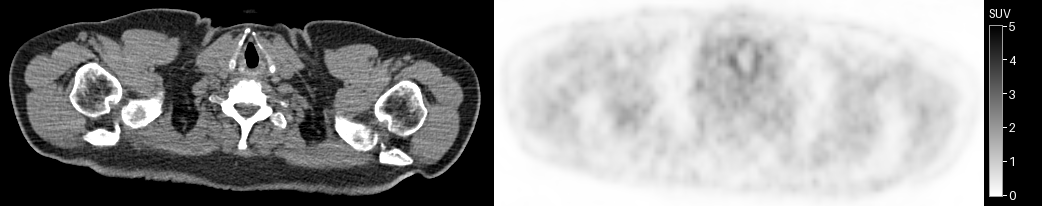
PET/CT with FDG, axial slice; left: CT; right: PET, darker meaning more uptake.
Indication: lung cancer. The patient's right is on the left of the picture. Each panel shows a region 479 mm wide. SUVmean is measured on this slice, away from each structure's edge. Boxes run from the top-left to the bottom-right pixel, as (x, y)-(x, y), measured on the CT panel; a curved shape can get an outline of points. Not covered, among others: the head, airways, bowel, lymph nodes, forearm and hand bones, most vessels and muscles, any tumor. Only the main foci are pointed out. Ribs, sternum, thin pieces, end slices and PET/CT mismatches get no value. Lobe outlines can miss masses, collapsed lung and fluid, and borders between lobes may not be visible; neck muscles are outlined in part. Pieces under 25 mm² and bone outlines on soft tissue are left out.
The slice passes through the lower neck.
Anatomy and uptake:
Left deep back muscles (part): (251, 123)-(279, 152); SUVmean 0.8
Right deep back muscles (part): (208, 117)-(236, 147); SUVmean 0.8
Left clavicle: (335, 115)-(377, 149); SUVmean 1.0
Right clavicle: (122, 92)-(162, 127); SUVmean 1.5
Left humerus: (375, 80)-(426, 135); SUVmean 0.6
Right humerus: (70, 63)-(120, 117); SUVmean 0.8
Left scapula: (380, 145)-(410, 164); SUVmean 0.3
Right scapula: (86, 124)-(118, 145); SUVmean 0.6
Vertebrae (parts of two levels): outline (240, 83) (259, 83) (263, 94) (285, 103) (280, 106) (270, 97) (266, 98) (271, 112) (250, 126) (244, 149) (238, 147) (242, 125) (228, 115) (221, 104) (209, 99) (210, 95) (215, 95) (226, 103) (228, 92) and (272, 113)-(285, 127); SUVmean 1.5